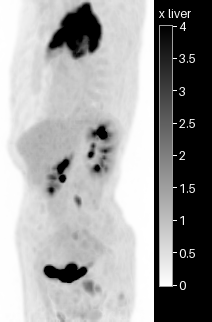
FDG PET of the trunk, maximum intensity projection, seen from 60° left of the front (left anterior oblique), from the shoulders to the upper thighs; darker means more uptake.
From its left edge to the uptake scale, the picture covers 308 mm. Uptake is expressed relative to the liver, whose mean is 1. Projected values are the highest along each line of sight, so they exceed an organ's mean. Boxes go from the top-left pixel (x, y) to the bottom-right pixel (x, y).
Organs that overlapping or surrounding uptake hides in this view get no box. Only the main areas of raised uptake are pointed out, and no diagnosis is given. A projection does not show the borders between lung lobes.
Left kidney (80, 119) to (114, 180): peak above 4 times the liver's mean, the top of the scale. Right kidney, (39, 154) to (70, 200), peak above 4 times the liver's mean, the top of the scale. Urinary bladder, (41, 261) to (90, 285), peak above 4 times the liver's mean, the top of the scale.
Increased uptake in the chest, left of the midline covers (45, 1) to (102, 60) (peak above 4 times the liver's mean, the top of the scale).
Further areas of uptake project over the abdomen or pelvis at (85, 281) to (92, 292) and (74, 196) to (81, 205); brightest of these: peak uptake 3.0 times the liver's mean.